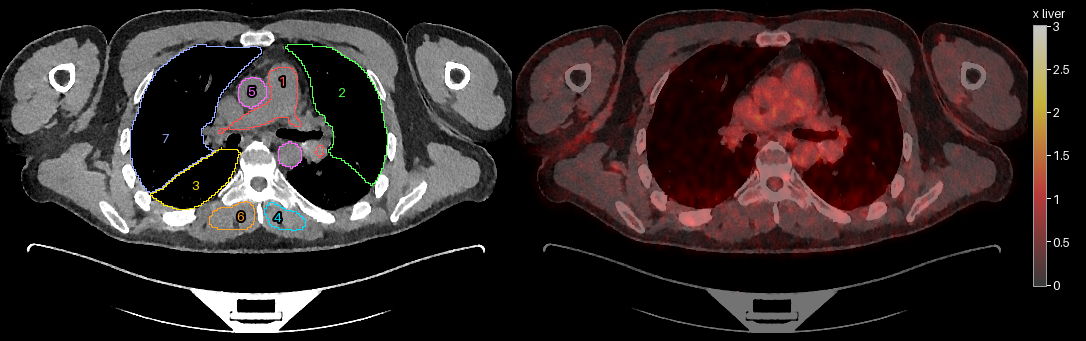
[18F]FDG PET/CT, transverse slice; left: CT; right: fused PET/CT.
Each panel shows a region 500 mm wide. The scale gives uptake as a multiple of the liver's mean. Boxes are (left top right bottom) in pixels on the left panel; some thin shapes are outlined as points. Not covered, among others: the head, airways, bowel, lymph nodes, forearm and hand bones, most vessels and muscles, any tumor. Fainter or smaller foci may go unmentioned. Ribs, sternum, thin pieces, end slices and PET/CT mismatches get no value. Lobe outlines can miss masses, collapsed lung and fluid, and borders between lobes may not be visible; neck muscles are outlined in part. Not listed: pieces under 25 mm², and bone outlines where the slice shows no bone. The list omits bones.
Chest.
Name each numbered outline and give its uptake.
1: pulmonary artery, about 0.8 x liver
2: upper lobe of the left lung, about 0.2 x liver
3: lower lobe of the right lung, about 0.4 x liver
4: left paraspinal muscles, about 0.4 x liver
5: aorta, about 0.8 x liver
6: right paraspinal muscles, about 0.4 x liver
7: upper lobe of the right lung, about 0.2 x liver
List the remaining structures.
Lower lobe of the left lung: (287 156 372 211); about 0.4 x liver